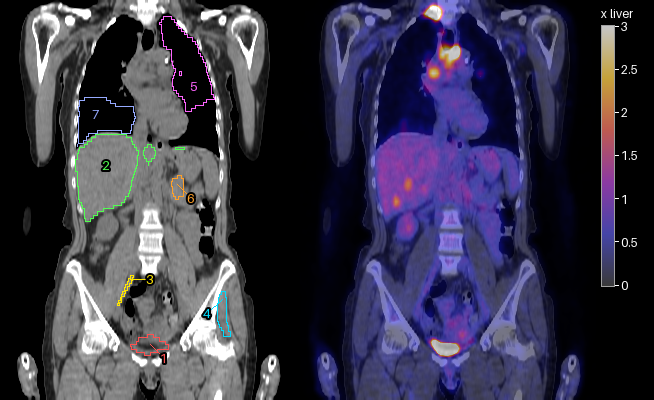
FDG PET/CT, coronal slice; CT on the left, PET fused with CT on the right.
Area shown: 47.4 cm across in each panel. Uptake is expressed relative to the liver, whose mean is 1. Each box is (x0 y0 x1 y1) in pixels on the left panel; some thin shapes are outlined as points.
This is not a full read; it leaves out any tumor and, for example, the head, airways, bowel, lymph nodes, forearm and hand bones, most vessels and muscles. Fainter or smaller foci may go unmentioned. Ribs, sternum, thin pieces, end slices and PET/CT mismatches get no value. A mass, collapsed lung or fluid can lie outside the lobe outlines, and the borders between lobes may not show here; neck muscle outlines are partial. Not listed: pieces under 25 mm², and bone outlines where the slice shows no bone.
The plane lies in the middle of the trunk.
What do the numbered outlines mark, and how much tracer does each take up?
1: urinary bladder, peak above 3 times the liver's mean, the top of the scale
2: liver, here 1.1 times the whole liver's mean
3: right iliac artery
4: left gluteus minimus, mean uptake 0.3 times the liver's
5: left upper lobe, mean uptake 0.2 times the liver's
6: pancreas, mean uptake 0.7 times the liver's
7: right lower lobe, mean uptake 0.3 times the liver's
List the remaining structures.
Right kidney: (96 212 118 240); mean uptake 1.1 times the liver's
Left lower lobe: (171 100 218 155); mean uptake 0.2 times the liver's
Right middle lobe: (79 84 133 105); mean uptake 0.3 times the liver's
Right upper lobe: (81 16 141 93); mean uptake 0.2 times the liver's
Spleen: (201 153 217 196); mean uptake 0.7 times the liver's
Stomach: (166 150 200 183); mean uptake 0.8 times the liver's
Myocardium: outline 172,103 179,103 181,108 184,109 189,124 186,133 182,133 181,136 175,136 174,140 168,140 168,137 163,136 158,130 159,125 165,131 179,131 183,124 182,116 173,108
Left atrium: (138 87 170 124); mean uptake 0.7 times the liver's
Right atrium: (137 112 144 124)
Left ventricle: (161 106 182 130); mean uptake 0.8 times the liver's
Aorta: (151 166 162 205) and (152 50 168 61); mean uptake 0.8 times the liver's
Left iliac artery: (165 259 171 280) and (177 294 181 302)
Left external iliac vein: (180 303 187 318)
Left iliac vein: (158 256 165 271)
Right iliac vein: (130 256 138 274)
Right external iliac vein: (113 306 119 321)
Inferior vena cava: (132 119 148 208); mean uptake 0.7 times the liver's
Pulmonary artery: (128 72 155 83) and (157 66 168 77); mean uptake 0.8 times the liver's away from the focus
Left gluteus medius: (226 275 243 336); mean uptake 0.2 times the liver's
Right gluteus medius: (53 275 72 346); mean uptake 0.3 times the liver's
Right gluteus minimus: (70 291 82 340); mean uptake 0.3 times the liver's
Left iliopsoas: (167 228 216 315) and (205 359 211 371); mean uptake 0.2 times the liver's
Right iliopsoas: (83 228 133 318) and (87 359 94 371); mean uptake 0.3 times the liver's
Left ilium and acetabulum: outline 225,259 231,262 234,271 222,284 214,312 214,327 211,327 210,330 198,330 195,336 190,337 191,346 189,349 182,349 180,346 182,334 188,330 191,322 198,315 199,309 209,296 212,287 215,286 222,262; mean uptake 0.4 times the liver's
Left pubic bone: (152 353 168 365)
Right ilium and acetabulum: outline 73,259 75,262 79,262 83,283 91,299 96,303 100,315 107,322 110,330 118,337 119,346 117,349 109,349 108,341 102,333 98,333 97,330 86,330 86,319 76,281 73,275 66,271 68,262 72,262; mean uptake 0.5 times the liver's
Right pubic bone: (131 353 146 365)
Left clavicle: (201 9 218 18)
Right clavicle: (74 9 89 18) and (59 6 65 11)
Left femur: (193 328 233 361) and (214 387 221 399); mean uptake 0.2 times the liver's
Right femur: (82 328 107 352); mean uptake 0.2 times the liver's
Left humerus: (232 16 258 68); mean uptake 0.2 times the liver's
Right humerus: (32 12 58 83); mean uptake 0.2 times the liver's
Left scapula: (219 16 225 24) and (243 9 249 15)
Right scapula: (41 6 51 15) and (65 16 74 24)
Vertebrae (parts of six levels): (138 0 157 5) and (161 0 168 2) and (137 6 155 18) and (143 22 149 24) and (141 209 161 227) and (139 231 162 252) and (139 256 159 274); mean uptake 0.7 times the liver's
Right ribs: (130 3 136 11) and (107 19 115 27) and (92 44 95 52) and (82 66 85 74) and (77 84 80 93) and (75 100 77 108) and (75 116 77 127) and (74 134 77 146) and (71 156 74 168) and (72 178 74 186) and (78 203 81 211)
Left ribs: (157 6 163 11) and (177 22 186 33) and (197 41 200 49) and (206 62 209 71) and (211 78 214 86) and (215 97 218 105) and (216 109 220 118) and (216 125 219 136) and (219 147 222 158) and (220 172 222 180) and (215 197 220 208)
Increased uptake in or close to the urinary bladder lies at (130 341 159 355); peak above 3 times the liver's mean, the top of the scale.
A focus of increased uptake lies in the chest, near the midline, next to the aorta and the pulmonary artery, at (138 44 160 71); peak above 3 times the liver's mean, the top of the scale. There is a focus of increased uptake in the lower neck, right of the midline, next to the right upper lobe and the spine (peak above 3 times the liver's mean, the top of the scale), at (122 3 141 21). Focal uptake at the edge of the pulmonary artery, at (127 62 139 77): peak uptake 2.9 times the liver's mean. A focus of increased uptake lies in the chest, near the midline, next to the right upper lobe, at (141 31 143 33); peak uptake 1.5 times the liver's mean.